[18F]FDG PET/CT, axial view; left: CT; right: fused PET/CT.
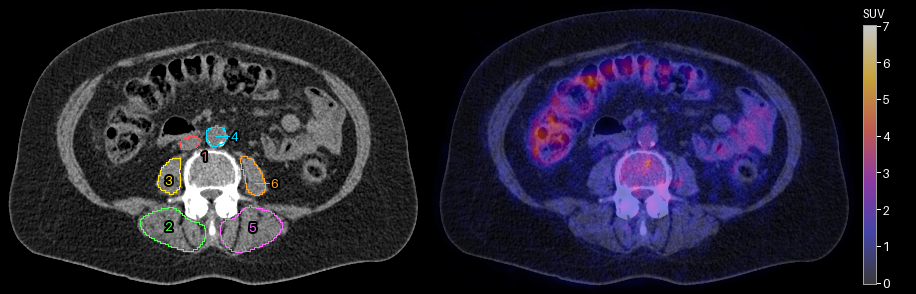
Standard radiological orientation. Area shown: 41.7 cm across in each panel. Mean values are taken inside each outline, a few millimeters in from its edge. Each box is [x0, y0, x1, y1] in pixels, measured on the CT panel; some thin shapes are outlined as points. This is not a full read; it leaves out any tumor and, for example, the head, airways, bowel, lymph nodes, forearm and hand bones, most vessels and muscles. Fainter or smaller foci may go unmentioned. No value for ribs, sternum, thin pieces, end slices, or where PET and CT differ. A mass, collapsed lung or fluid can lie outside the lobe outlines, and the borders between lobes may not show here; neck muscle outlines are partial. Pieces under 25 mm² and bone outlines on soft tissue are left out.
Abdominal level.
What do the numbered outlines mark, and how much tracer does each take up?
1: inferior vena cava
2: right deep back muscles, SUVmean 0.9
3: right psoas, SUVmean 1.3
4: aorta, SUVmean 2.0
5: left deep back muscles, SUVmean 0.8
6: left psoas, SUVmean 1.5
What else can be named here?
Vertebrae (parts of two levels): [169, 150, 250, 217] and [195, 202, 207, 217] and [217, 202, 228, 217] and [211, 225, 214, 234]; SUVmean 2.3
There is increased uptake outside the named organs at [155, 76, 164, 86] (peak SUV 5.2 in this picture). Uptake is also increased at [104, 131, 111, 137] (peak SUV 4.3 in this picture).